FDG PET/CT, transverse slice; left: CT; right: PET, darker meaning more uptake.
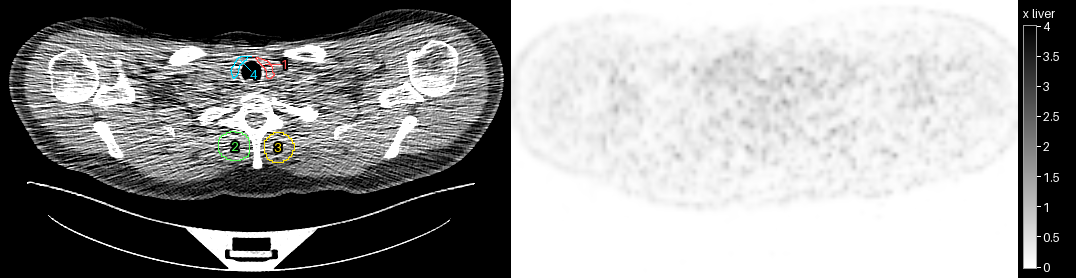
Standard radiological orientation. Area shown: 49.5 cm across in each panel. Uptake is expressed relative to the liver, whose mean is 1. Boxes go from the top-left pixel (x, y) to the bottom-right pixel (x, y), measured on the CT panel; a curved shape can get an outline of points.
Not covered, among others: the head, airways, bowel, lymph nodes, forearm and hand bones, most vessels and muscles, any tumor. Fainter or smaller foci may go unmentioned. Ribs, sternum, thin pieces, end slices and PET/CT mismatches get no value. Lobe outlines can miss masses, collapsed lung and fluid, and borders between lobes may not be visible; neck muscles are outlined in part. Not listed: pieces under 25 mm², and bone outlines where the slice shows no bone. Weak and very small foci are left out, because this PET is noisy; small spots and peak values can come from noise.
Lower neck and top of the chest.
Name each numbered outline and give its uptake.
1: left thyroid lobe
2: right deep back muscles, mean uptake 0.3 times the liver's
3: left deep back muscles, mean uptake 0.3 times the liver's
4: right thyroid lobe
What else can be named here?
Left clavicle: (283, 45) to (326, 61); mean uptake 0.5 times the liver's
Right clavicle: (168, 47) to (207, 66); mean uptake 0.2 times the liver's
Left humerus: (407, 40) to (457, 96); mean uptake 0.3 times the liver's
Right humerus: (48, 49) to (99, 103); mean uptake 0.3 times the liver's
Left scapula: (378, 80) to (424, 111) and outline (404, 114) (415, 117) (417, 123) (401, 141) (396, 154) (387, 158) (385, 154) and (336, 124) to (354, 135); mean uptake 0.4 times the liver's
Right scapula: (90, 60) to (134, 107) and (93, 121) to (122, 157); mean uptake 0.4 times the liver's
Vertebrae (parts of two levels): (243, 94) to (255, 100) and outline (259, 97) (269, 101) (272, 113) (282, 121) (282, 125) (263, 135) (258, 144) (262, 165) (255, 168) (253, 144) (246, 131) (237, 126) (219, 125) (218, 121) (237, 114) (244, 103) (260, 103); mean uptake 0.6 times the liver's
Right rib: (199, 105) to (235, 123)
Left rib: (274, 100) to (318, 121)